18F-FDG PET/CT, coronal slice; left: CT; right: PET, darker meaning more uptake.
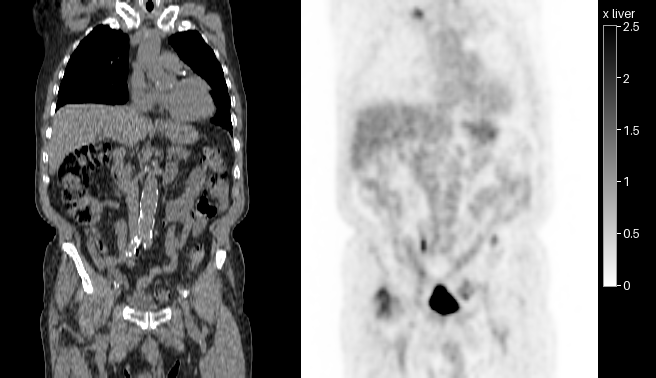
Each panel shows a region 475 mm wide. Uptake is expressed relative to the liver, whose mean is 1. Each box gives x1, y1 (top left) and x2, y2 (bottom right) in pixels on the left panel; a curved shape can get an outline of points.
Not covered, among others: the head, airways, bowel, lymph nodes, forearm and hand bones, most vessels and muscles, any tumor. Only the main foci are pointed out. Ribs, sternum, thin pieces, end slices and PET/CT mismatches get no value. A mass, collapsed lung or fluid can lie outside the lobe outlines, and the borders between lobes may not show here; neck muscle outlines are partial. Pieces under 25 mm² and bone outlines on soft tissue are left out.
The plane lies in the middle of the trunk.
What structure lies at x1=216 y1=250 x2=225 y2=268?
Left ilium.
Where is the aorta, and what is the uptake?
At x1=138 y1=34 x2=167 y2=83 and x1=138 y1=172 x2=157 y2=233; mean uptake 0.8 times the liver's.
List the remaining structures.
Pulmonary artery: x1=159 y1=53 x2=180 y2=71; mean uptake 0.8 times the liver's
Left ventricle: x1=167 y1=84 x2=207 y2=115; mean uptake 0.8 times the liver's
Right iliopsoas: x1=80 y1=262 x2=111 y2=336; mean uptake 0.4 times the liver's
Right middle lobe: x1=58 y1=69 x2=127 y2=102; mean uptake 0.3 times the liver's
Left upper lobe: outline 181,31 197,31 206,46 213,50 213,55 219,62 223,72 224,83 227,84 231,127 222,127 221,124 214,124 212,119 215,118 217,106 211,93 211,84 204,77 201,77 197,71 194,71 190,65 187,65 187,62 178,55 175,47 169,43 168,37 171,37 172,34 180,34; mean uptake 0.2 times the liver's
Pancreas: x1=170 y1=147 x2=188 y2=158 and x1=121 y1=162 x2=133 y2=177; mean uptake 0.6 times the liver's
Right ilium: outline 63,244 72,244 76,250 83,271 90,281 91,293 86,293 84,290 82,278 74,259 65,249 62,249; mean uptake 0.6 times the liver's
Right ribs: x1=103 y1=19 x2=116 y2=27 and x1=86 y1=28 x2=90 y2=33 and x1=73 y1=41 x2=78 y2=49 and x1=64 y1=56 x2=68 y2=61 and x1=59 y1=72 x2=63 y2=77 and x1=53 y1=84 x2=58 y2=93 and x1=51 y1=103 x2=54 y2=115 and x1=47 y1=128 x2=50 y2=136 and x1=43 y1=153 x2=47 y2=161 and x1=43 y1=175 x2=48 y2=183
Left clavicle: x1=158 y1=6 x2=177 y2=30; mean uptake 0.5 times the liver's
Left common iliac artery: x1=143 y1=231 x2=151 y2=246
Left atrium: x1=154 y1=94 x2=169 y2=105
Portal and splenic vein: x1=114 y1=134 x2=133 y2=146 and x1=168 y1=150 x2=170 y2=158
Right upper lobe: x1=66 y1=25 x2=128 y2=71; mean uptake 0.2 times the liver's
Inferior vena cava: x1=125 y1=181 x2=137 y2=233 and x1=129 y1=103 x2=150 y2=115; mean uptake 0.8 times the liver's
Left iliopsoas: x1=192 y1=259 x2=219 y2=324; mean uptake 0.3 times the liver's
Right atrium: x1=131 y1=75 x2=150 y2=105; mean uptake 0.7 times the liver's
Right iliac artery: x1=114 y1=281 x2=118 y2=286
Liver: x1=48 y1=103 x2=150 y2=174; mean uptake on this slice 1.0 times the whole liver's mean
Left pubic bone: x1=150 y1=309 x2=170 y2=327; mean uptake 0.7 times the liver's
Right pubic bone: x1=123 y1=306 x2=147 y2=327; mean uptake 0.9 times the liver's
Right common iliac artery: x1=126 y1=234 x2=143 y2=255
Right gluteus medius: x1=57 y1=269 x2=64 y2=293
Left external iliac or femoral artery: x1=177 y1=287 x2=188 y2=296
Right iliac or femoral vein: x1=113 y1=287 x2=120 y2=299
Left lower lobe: x1=228 y1=128 x2=231 y2=133
Right lower lobe: x1=77 y1=100 x2=124 y2=102 and x1=56 y1=103 x2=63 y2=108
Left thyroid lobe: x1=148 y1=12 x2=154 y2=18
Left ribs: x1=179 y1=22 x2=194 y2=30 and x1=202 y1=34 x2=207 y2=43 and x1=214 y1=50 x2=218 y2=58 and x1=222 y1=66 x2=226 y2=74 and x1=227 y1=81 x2=230 y2=86 and x1=231 y1=97 x2=234 y2=105 and x1=231 y1=116 x2=235 y2=127 and x1=234 y1=137 x2=238 y2=149 and x1=234 y1=166 x2=239 y2=177
Stomach: x1=158 y1=122 x2=197 y2=146; mean uptake 1.1 times the liver's
Urinary bladder: x1=127 y1=291 x2=155 y2=311; peak above 2.5 times the liver's mean, the top of the scale
Right clavicle: x1=116 y1=3 x2=139 y2=27; mean uptake 0.6 times the liver's
Myocardium: outline 180,78 201,78 202,81 205,81 213,100 213,115 210,115 209,118 203,118 202,121 178,121 177,118 172,118 171,115 168,115 167,109 175,112 176,116 201,116 202,112 205,112 208,108 207,100 200,84 177,83
Right gluteus minimus: x1=67 y1=259 x2=76 y2=290; mean uptake 0.3 times the liver's
Left external iliac or femoral vein: x1=178 y1=294 x2=192 y2=327
Further areas of uptake in the abdomen or pelvis: x1=121 y1=241 x2=122 y2=249 and x1=80 y1=291 x2=82 y2=293; highest among them: peak uptake 2.1 times the liver's mean.